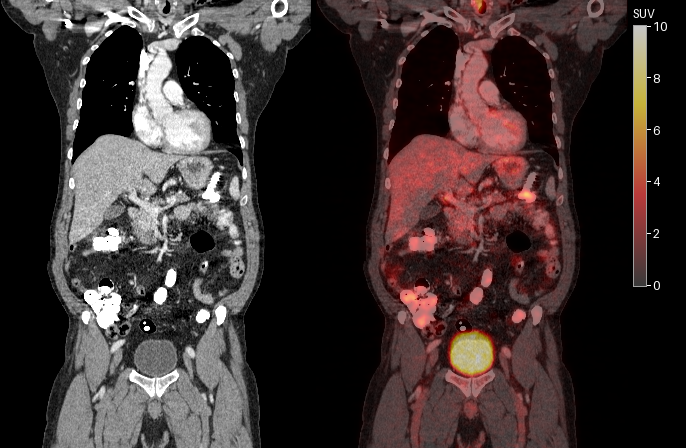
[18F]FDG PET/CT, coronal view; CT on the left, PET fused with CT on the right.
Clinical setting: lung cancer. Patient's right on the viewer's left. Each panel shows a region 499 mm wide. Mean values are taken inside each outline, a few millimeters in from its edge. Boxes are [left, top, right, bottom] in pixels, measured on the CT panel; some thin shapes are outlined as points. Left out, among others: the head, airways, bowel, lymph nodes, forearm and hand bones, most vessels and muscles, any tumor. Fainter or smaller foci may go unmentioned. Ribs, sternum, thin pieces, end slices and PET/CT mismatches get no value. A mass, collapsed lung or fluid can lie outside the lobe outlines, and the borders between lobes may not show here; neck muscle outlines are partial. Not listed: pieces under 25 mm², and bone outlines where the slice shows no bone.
The plane lies in the middle of the trunk.
| Structure | Location | Uptake |
|---|---|---|
| urinary bladder | [134, 340, 176, 374] | peak SUV 10.0 in this picture |
| gallbladder | [103, 205, 123, 219] | SUVmean 0.7, well below the liver |
| liver | [68, 134, 182, 242] | SUVmean 2.3 |
| left lower lobe | outline 226,143 234,144 238,148 241,153 241,164 235,153 230,150 230,147 225,144 | - |
| right lower lobe | outline 102,118 112,118 120,121 130,131 128,135 114,132 96,135 76,155 72,162 73,143 77,127 | SUVmean 0.5, well below the liver |
| right middle lobe | [77, 97, 132, 130] | SUVmean 0.4, well below the liver |
| left upper lobe | [175, 36, 239, 145] | SUVmean 0.4, well below the liver |
| right upper lobe | [82, 26, 140, 105] | SUVmean 0.3, well below the liver |
| pancreas | [131, 208, 156, 242] and [173, 192, 189, 202] and [149, 196, 163, 206] | SUVmean 2.2, similar to the liver |
| spleen | [229, 177, 238, 197] | - |
| stomach | [176, 156, 212, 188] | SUVmean 2.7; in or next to it: peak SUV 4.2 in this picture |
| left thyroid lobe | [166, 16, 172, 23] | - |
| right thyroid lobe | [158, 14, 165, 23] | - |
| myocardium | outline 182,106 198,108 206,114 211,123 212,132 208,145 194,154 173,152 163,143 163,125 167,129 168,139 179,148 195,148 204,141 204,121 196,113 177,114 174,111 | SUVmean 1.6, below the liver |
| right atrium | [130, 103, 161, 145] | SUVmean 1.6, below the liver |
| left ventricle | [163, 111, 204, 148] | SUVmean 2.4, similar to the liver |
| aorta | [145, 55, 171, 119] | SUVmean 1.9, below the liver |
| left external iliac or femoral artery | [186, 347, 194, 357] | - |
| right iliac artery | [110, 339, 123, 351] | - |
| left external iliac or femoral vein | [183, 352, 192, 379] | - |
| right external iliac or femoral vein | [112, 349, 121, 366] | - |
| portal and splenic vein | outline 131,190 135,190 136,198 155,207 166,205 171,196 174,196 174,202 170,207 160,210 157,214 151,214 148,210 129,199 | SUVmean 1.7 away from the focus, below the liver |
| pulmonary artery | [162, 80, 182, 103] | SUVmean 2.0, similar to the liver |
| left iliopsoas | [196, 317, 218, 386] | SUVmean 0.8 |
| right iliopsoas | [85, 326, 109, 388] | SUVmean 0.8 |
| left pubic bone | [155, 370, 177, 396] | SUVmean 1.8 |
| left ilium | [216, 305, 225, 323] | SUVmean 1.6 |
| right pubic bone | [129, 370, 154, 396] | SUVmean 2.1 |
| right ilium | [82, 311, 89, 322] | - |
| left clavicle | [174, 13, 197, 37] | SUVmean 1.1 |
| right clavicle | outline 128,7 135,8 147,19 152,21 153,25 151,29 149,29 145,22 131,17 | SUVmean 1.0 |
| left humerus | [271, 0, 287, 16] | SUVmean 0.7 |
| right ribs | [121, 21, 135, 27] and [105, 31, 111, 35] and [91, 44, 97, 49] and [82, 57, 88, 63] and [80, 78, 84, 87] and [77, 98, 81, 108] and [73, 120, 76, 129] and [68, 149, 71, 158] and [69, 178, 73, 188] | - |
| left ribs | [193, 28, 203, 35] and [213, 41, 218, 45] and [226, 52, 231, 58] and [232, 69, 237, 77] and [233, 91, 237, 101] and [235, 113, 240, 122] and [239, 136, 243, 147] and [243, 170, 246, 178] and [240, 196, 246, 204] | - |
Increased uptake in or close to the urinary bladder lies at [133, 330, 176, 374]; peak above SUV 10, the top of the scale.
Focal uptake in the lower neck, near the midline, at [155, 0, 168, 12]: peak SUV 5.8 in this picture. A focus of increased uptake lies at the edge of the portal and splenic vein, at [127, 196, 131, 200]; peak SUV 4.5 in this picture.
There is increased uptake outside the named organs at [87, 293, 100, 302], [203, 191, 215, 198] and [102, 317, 107, 324] (brightest of these: peak SUV 6.1 in this picture).